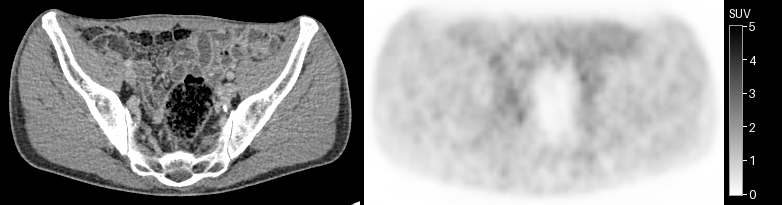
PET/CT with FDG, axial view; CT on the left, PET in inverted gray scale on the right.
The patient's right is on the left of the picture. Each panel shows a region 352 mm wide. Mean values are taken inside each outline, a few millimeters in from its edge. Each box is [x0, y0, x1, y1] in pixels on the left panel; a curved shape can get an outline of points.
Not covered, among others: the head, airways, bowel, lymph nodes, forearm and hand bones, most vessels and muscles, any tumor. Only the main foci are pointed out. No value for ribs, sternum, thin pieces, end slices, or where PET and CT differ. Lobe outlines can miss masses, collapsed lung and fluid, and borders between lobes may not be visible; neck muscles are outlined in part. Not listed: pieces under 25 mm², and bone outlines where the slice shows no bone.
Pelvic level.
Outlined structures:
- Left external iliac artery: [226, 72, 233, 79]
- Right external iliac artery: [125, 60, 133, 66]
- Left external iliac vein: [221, 83, 236, 97]
- Right external iliac vein: [125, 69, 136, 85]
- Left gluteus maximus: outline 323,126 330,129 331,139 322,151 304,159 269,166 234,182 226,180 226,173 238,164 265,150 299,140; SUVmean 0.9
- Right gluteus maximus: outline 29,120 39,121 55,132 122,161 133,172 133,182 118,182 48,156 35,143 29,131; SUVmean 0.7
- Left gluteus medius: outline 323,49 330,50 336,70 336,94 330,115 304,131 263,143 263,135 311,85; SUVmean 1.0
- Right gluteus medius: outline 28,46 36,49 43,74 57,94 99,129 97,139 46,125 28,111 20,79 21,60; SUVmean 0.9
- Left gluteus minimus: outline 314,36 321,41 322,48 310,83 290,108 278,111 278,104 302,71 306,49; SUVmean 0.9
- Right gluteus minimus: outline 40,33 47,36 54,60 82,98 83,108 64,97 41,65 37,51; SUVmean 0.8
- Left iliopsoas: [234, 32, 298, 94]; SUVmean 1.0
- Right iliopsoas: [67, 31, 122, 88]; SUVmean 1.0
- Left ilium: outline 303,16 311,18 317,29 305,49 296,80 245,148 236,156 229,156 235,110 246,98 270,86 283,71 297,45; SUVmean 1.1
- Right ilium: outline 49,12 54,13 77,65 119,100 124,109 127,151 121,152 109,139 86,100 64,75 51,36 43,28 43,16; SUVmean 1.1
- Sacrum: outline 231,116 225,147 227,168 216,176 201,177 190,185 168,185 153,174 138,174 132,168 128,156 131,144 155,173 163,169 160,158 168,153 188,153 195,158 210,155 217,149 223,127 and [126, 115, 133, 135]; SUVmean 0.9